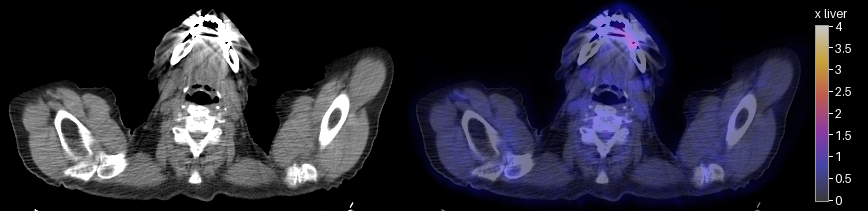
FDG PET/CT, axial slice; CT on the left, PET fused with CT on the right.
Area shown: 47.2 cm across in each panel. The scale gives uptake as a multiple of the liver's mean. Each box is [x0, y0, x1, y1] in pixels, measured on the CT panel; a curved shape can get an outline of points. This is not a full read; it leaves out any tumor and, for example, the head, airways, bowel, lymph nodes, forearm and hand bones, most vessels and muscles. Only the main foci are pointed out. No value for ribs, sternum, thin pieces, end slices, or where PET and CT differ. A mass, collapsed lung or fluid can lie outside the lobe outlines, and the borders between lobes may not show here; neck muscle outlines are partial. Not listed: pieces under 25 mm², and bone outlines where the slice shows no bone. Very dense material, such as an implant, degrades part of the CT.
Level of the middle cervical spine.
Left paraspinal muscles (part), [202, 146, 222, 170], about 0.5 x liver. Right paraspinal muscles (part), [167, 144, 187, 169], about 0.5 x liver. Left clavicle: [290, 167, 297, 182]. Right clavicle, [97, 153, 124, 177], about 0.6 x liver. The left humerus is at [320, 94, 349, 144], about 0.3 x liver. The right humerus is at [55, 110, 92, 161], about 0.2 x liver. Left scapula: [298, 165, 315, 180]. The right scapula is at [66, 154, 98, 178], about 0.4 x liver. The cervical vertebrae (parts of three levels) are at [177, 108, 223, 130] and outline 187,125 193,129 186,131 195,143 207,136 210,131 205,130 210,127 211,131 218,128 221,133 217,142 207,143 194,157 190,145 177,142 173,132 174,127 185,129 and [189, 175, 200, 182], about 0.7 x liver.